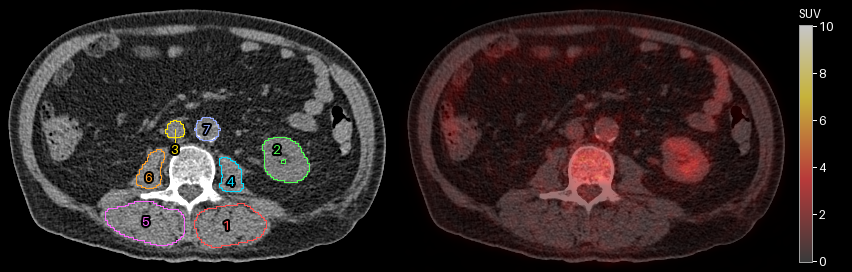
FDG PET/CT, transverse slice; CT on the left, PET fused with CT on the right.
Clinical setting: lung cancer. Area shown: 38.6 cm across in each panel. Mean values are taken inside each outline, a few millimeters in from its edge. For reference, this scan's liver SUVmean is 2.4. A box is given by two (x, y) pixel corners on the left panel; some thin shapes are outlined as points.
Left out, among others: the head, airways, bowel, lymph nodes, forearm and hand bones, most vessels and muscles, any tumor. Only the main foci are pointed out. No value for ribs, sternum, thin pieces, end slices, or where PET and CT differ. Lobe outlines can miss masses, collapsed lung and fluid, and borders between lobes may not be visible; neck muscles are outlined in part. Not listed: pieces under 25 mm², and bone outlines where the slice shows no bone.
Abdominal level.
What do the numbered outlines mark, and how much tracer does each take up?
1: left deep back muscles, SUVmean 0.7
2: left kidney, SUVmean 2.4, similar to the liver
3: inferior vena cava, SUVmean 1.4, below the liver
4: left psoas, SUVmean 0.8
5: right deep back muscles, SUVmean 0.7
6: right psoas, SUVmean 0.8
7: aorta, SUVmean 1.8, below the liver
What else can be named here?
Vertebra: (141, 146)-(220, 210); SUVmean 3.3